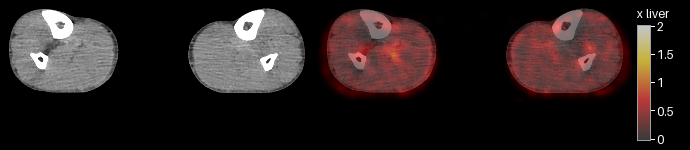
18F-FDG PET/CT, transverse slice; left: CT; right: fused PET/CT.
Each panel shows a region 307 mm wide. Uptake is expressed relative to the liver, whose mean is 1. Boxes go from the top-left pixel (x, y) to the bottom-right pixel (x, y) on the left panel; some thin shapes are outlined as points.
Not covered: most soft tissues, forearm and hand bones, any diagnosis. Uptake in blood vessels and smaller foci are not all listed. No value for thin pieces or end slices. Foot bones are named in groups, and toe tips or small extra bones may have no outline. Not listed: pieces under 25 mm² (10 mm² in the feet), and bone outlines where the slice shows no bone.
Lower legs.
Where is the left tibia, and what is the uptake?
At (234, 10) to (263, 40); mean uptake 0.2 times the liver's.
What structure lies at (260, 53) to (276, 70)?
Left fibula.
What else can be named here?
Right fibula: (31, 52) to (47, 69)
Right tibia: (42, 10) to (73, 38); mean uptake 0.3 times the liver's